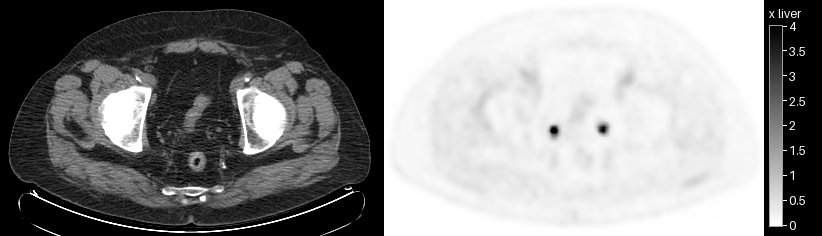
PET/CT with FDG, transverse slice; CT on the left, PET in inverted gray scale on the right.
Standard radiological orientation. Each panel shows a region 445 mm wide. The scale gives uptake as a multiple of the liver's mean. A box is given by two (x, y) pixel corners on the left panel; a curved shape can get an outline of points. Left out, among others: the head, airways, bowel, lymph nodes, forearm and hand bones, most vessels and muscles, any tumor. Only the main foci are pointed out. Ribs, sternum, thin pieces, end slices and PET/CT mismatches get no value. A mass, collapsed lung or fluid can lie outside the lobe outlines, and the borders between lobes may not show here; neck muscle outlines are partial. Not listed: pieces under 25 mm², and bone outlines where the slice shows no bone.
Pelvic level.
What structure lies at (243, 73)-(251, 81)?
Left external iliac or femoral artery.
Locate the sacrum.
At (162, 187)-(206, 200) and (213, 187)-(222, 191).
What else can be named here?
Right gluteus maximus: outline (56, 143) (63, 144) (94, 162) (135, 172) (162, 196) (164, 203) (157, 206) (146, 205) (75, 178) (53, 161) (51, 151); mean uptake 0.4 times the liver's
Left gluteus minimus: (287, 98)-(310, 141); mean uptake 0.3 times the liver's
Right gluteus minimus: (75, 108)-(107, 143); mean uptake 0.4 times the liver's
Right femur: (100, 100)-(131, 125)
Left external iliac or femoral vein: (230, 77)-(243, 93)
Left gluteus medius: (315, 106)-(330, 129) and (303, 136)-(319, 150)
Right ilium and acetabulum: (104, 86)-(150, 152); mean uptake 0.3 times the liver's
Left iliopsoas: (252, 68)-(292, 92); mean uptake 0.3 times the liver's
Right external iliac or femoral vein: (141, 74)-(155, 86)
Left ilium and acetabulum: (237, 87)-(282, 154); mean uptake 0.2 times the liver's
Left femur: (253, 99)-(286, 132); mean uptake 0.1 times the liver's
Right gluteus medius: (49, 98)-(82, 145); mean uptake 0.4 times the liver's
Right iliopsoas: (93, 65)-(132, 88); mean uptake 0.3 times the liver's
Left gluteus maximus: (215, 146)-(335, 205); mean uptake 0.3 times the liver's
Right external iliac or femoral artery: (134, 70)-(141, 81)
There is increased uptake outside the named organs at (166, 126)-(174, 135) and (215, 125)-(223, 133) (brightest of these: peak above 4 times the liver's mean, the top of the scale).